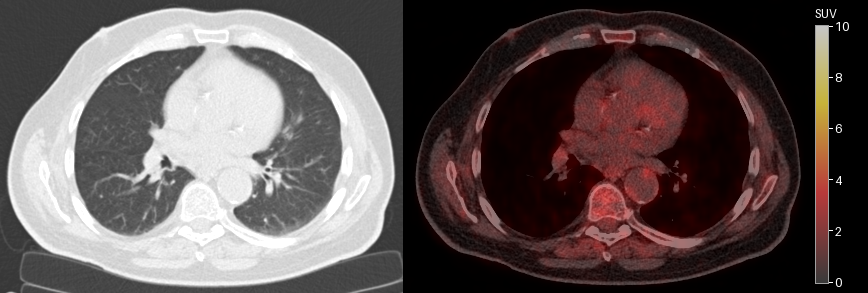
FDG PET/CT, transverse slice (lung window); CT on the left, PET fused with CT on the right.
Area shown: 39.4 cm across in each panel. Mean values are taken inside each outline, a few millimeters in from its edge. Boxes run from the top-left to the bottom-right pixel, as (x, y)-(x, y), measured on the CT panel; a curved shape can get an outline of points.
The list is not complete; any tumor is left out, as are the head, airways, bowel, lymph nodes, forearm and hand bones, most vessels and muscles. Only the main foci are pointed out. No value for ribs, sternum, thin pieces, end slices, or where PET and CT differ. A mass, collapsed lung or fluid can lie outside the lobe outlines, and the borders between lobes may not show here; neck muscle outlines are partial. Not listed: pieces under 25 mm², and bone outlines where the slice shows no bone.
Thoracic level.
| Structure | Location | Uptake |
|---|---|---|
| left lower lobe | (234, 139)-(341, 236) | SUVmean 0.7 |
| right lower lobe | (74, 149)-(194, 236) | SUVmean 0.5 |
| right middle lobe | outline (189, 46) (204, 46) (204, 51) (168, 88) (162, 105) (164, 124) (151, 132) (153, 141) (144, 156) (129, 156) (107, 148) (75, 150) (78, 123) (84, 122) (98, 109) (130, 99) (172, 52) | SUVmean 0.4 |
| left upper lobe | (228, 45)-(341, 158) | SUVmean 0.5 |
| right upper lobe | outline (172, 49) (177, 50) (171, 52) (130, 98) (98, 108) (84, 121) (78, 122) (95, 89) (115, 69) (151, 52) | SUVmean 0.4 |
| myocardium | (234, 83)-(281, 139) | SUVmean 1.9 |
| left atrium | (186, 129)-(247, 164) | SUVmean 1.6 |
| right atrium | (165, 80)-(194, 127) | SUVmean 1.4 |
| right ventricle | (202, 60)-(261, 101) | SUVmean 1.4 |
| aorta | (217, 168)-(251, 202) and (198, 99)-(227, 127) | SUVmean 1.7 |
| left deep back muscles | (206, 239)-(253, 261) | SUVmean 1.5 |
| right deep back muscles | (152, 239)-(194, 259) | SUVmean 1.7 |
| left scapula | (345, 176)-(369, 209) | - |
| right scapula | outline (42, 162) (46, 164) (48, 169) (48, 187) (59, 209) (69, 218) (69, 221) (64, 219) (58, 212) (40, 178) (39, 167) | - |
| sternum | (194, 30)-(228, 43) | - |
| vertebrae (parts of three levels) | (182, 185)-(221, 221) and (212, 225)-(221, 230) and (178, 228)-(224, 244) and (197, 251)-(202, 259) | SUVmean 2.7 |
| right ribs | (108, 51)-(138, 71) and (69, 103)-(82, 131) and (65, 151)-(73, 178) and (74, 197)-(97, 233) | - |
| left ribs | (285, 49)-(311, 70) and (331, 94)-(345, 124) and (342, 149)-(351, 176) and (323, 189)-(344, 221) and outline (224, 216) (234, 225) (257, 236) (293, 241) (281, 247) (250, 242) (226, 228) (222, 223) | - |